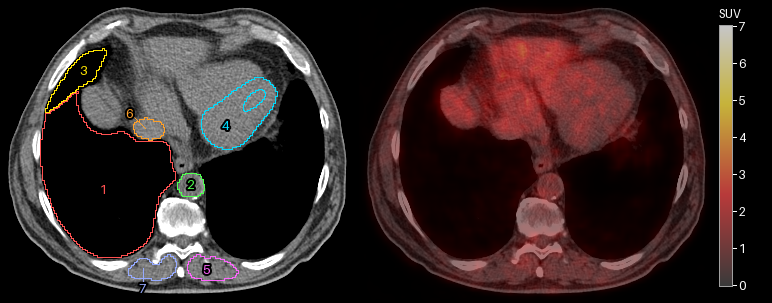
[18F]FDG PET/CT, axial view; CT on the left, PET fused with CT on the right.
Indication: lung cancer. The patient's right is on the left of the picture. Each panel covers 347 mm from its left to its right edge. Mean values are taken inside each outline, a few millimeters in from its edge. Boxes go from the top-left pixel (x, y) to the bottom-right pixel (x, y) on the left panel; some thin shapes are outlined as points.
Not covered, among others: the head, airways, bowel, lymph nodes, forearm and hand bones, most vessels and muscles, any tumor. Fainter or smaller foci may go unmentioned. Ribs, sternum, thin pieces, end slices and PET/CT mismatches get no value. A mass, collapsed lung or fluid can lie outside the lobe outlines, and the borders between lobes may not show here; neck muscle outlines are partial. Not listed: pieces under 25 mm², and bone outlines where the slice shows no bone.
Lower chest and upper abdomen.
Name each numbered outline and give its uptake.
1: right lower lobe, SUVmean about 0.3
2: aorta, SUVmean about 1.3
3: right middle lobe, SUVmean about 0.3
4: myocardium, SUVmean about 1.2
5: left deep back muscles, SUVmean about 1.0
6: inferior vena cava, SUVmean about 1.8
7: right deep back muscles, SUVmean about 1.1
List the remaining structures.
Liver: (134, 37) to (210, 78) and (80, 87) to (120, 129); SUVmean about 2.2
Left lower lobe: (202, 79) to (323, 257); SUVmean about 0.2
Right atrium: (145, 88) to (178, 124)
Left ventricle: (244, 90) to (264, 110)
Right ventricle: (179, 60) to (258, 110); SUVmean about 1.7
Vertebrae (parts of three levels): (159, 197) to (198, 210) and (159, 222) to (201, 235) and outline (165, 245) (172, 245) (182, 250) (200, 245) (201, 250) (193, 250) (184, 258) (179, 257) (172, 250) (167, 250) (162, 252) (158, 256) (158, 261) (154, 263) (154, 256) and (177, 267) to (183, 275)
Right ribs: (50, 60) to (70, 87) and (33, 130) to (39, 158) and (39, 190) to (63, 233) and (90, 259) to (124, 269)
Left ribs: (283, 44) to (309, 72) and (321, 108) to (327, 127) and (316, 164) to (327, 201) and (244, 253) to (284, 267)